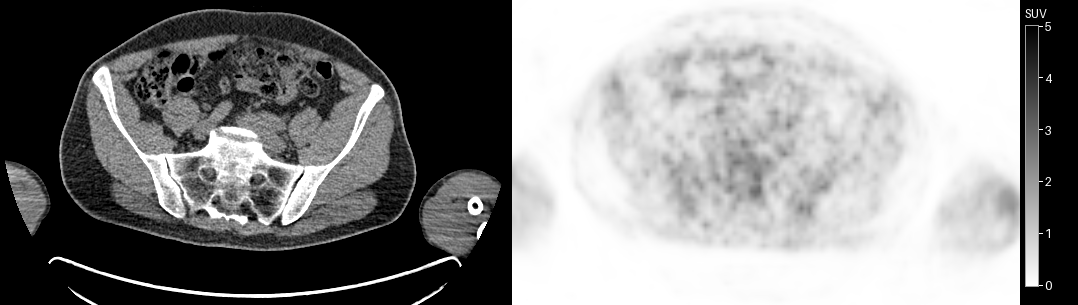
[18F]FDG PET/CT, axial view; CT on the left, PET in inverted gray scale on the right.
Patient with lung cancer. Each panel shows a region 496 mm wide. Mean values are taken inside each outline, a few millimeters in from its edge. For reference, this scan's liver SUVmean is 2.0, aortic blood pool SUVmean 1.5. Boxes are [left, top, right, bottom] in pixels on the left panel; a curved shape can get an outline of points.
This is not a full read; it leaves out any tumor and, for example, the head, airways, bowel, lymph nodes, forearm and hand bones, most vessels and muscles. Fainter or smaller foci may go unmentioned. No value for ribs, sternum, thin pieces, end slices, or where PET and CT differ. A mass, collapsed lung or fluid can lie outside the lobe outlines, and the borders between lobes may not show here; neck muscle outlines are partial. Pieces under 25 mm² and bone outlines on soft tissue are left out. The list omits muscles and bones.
Pelvis.
Anatomy and uptake:
Left iliac artery: [263, 113, 285, 131]
Right iliac artery: [209, 101, 231, 121]
Left iliac vein: [240, 113, 287, 154]; SUVmean 1.3, below the liver
Right iliac vein: [192, 118, 214, 140]; SUVmean 1.1, below the liver